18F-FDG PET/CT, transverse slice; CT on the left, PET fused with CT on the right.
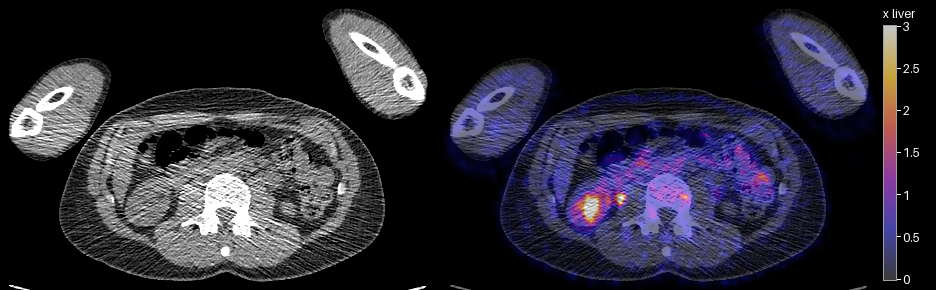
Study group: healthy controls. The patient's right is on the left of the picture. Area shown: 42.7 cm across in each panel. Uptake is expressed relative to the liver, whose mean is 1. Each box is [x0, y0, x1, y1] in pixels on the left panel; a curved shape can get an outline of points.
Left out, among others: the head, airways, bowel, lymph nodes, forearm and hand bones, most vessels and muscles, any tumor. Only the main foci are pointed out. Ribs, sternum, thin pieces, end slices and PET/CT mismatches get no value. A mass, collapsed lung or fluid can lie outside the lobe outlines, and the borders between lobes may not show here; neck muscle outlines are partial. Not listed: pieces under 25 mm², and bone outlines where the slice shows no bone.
The slice passes through the abdomen.
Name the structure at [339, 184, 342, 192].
Left rib.
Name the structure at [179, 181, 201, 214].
Right psoas, mean uptake 0.2 times the liver's away from the focus.
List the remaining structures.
Vertebrae (parts of two levels): [182, 175, 261, 235] and [211, 224, 216, 231] and [233, 226, 239, 234] and [222, 247, 227, 254]; mean uptake 0.9 times the liver's
Left psoas: [250, 179, 272, 218]; mean uptake 0.2 times the liver's
Left kidney: [280, 200, 296, 217]
Liver: [112, 134, 142, 200]
Right kidney: [125, 180, 168, 226]
Aorta: [227, 161, 240, 171]
Right deep back muscles: [159, 229, 221, 265]; mean uptake 0.2 times the liver's
Gallbladder: [141, 143, 151, 162]
Left deep back muscles: [234, 232, 290, 266]; mean uptake 0.2 times the liver's
Increased uptake in or close to the right kidney lies at [141, 195, 157, 221]; peak above 3 times the liver's mean, the top of the scale.
There is a focus of increased uptake over the right psoas (peak above 3 times the liver's mean, the top of the scale), at [176, 193, 183, 204].